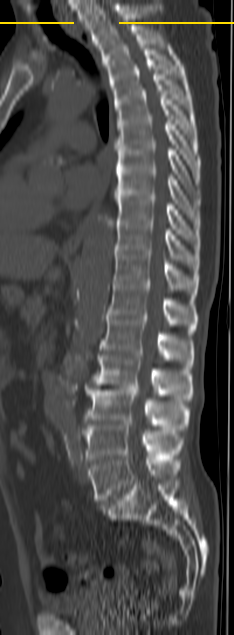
The yellow line on this side view shows where the following axial slice lies.
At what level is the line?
The line runs through the body of T1.
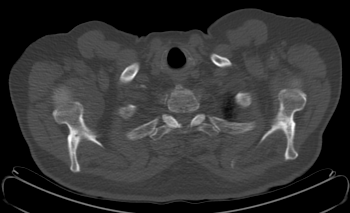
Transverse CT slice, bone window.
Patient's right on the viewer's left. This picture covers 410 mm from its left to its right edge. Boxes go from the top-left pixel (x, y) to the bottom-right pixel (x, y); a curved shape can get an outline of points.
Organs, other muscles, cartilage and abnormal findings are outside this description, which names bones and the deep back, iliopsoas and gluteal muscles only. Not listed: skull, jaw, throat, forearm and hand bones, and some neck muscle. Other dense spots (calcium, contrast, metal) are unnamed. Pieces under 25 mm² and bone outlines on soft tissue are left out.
Part of C7: (173, 86) to (180, 93). T1 at (168, 90) to (199, 112). Part of T2: (151, 115) to (178, 140) and (191, 115) to (217, 136). The left rib 1 is at (234, 91) to (250, 106). Left rib 2 at (206, 115) to (252, 134). Right rib 1: (118, 104) to (134, 118). Right rib 2 at (125, 117) to (160, 139). Left clavicle at (211, 54) to (230, 66). Right clavicle at (120, 63) to (138, 82). Left humerus: (292, 83) to (299, 89). Right humerus: (53, 88) to (73, 107). Left scapula at (262, 89) to (306, 159). Right scapula at outline (73, 101) (82, 106) (83, 120) (101, 145) (84, 141) (78, 146) (78, 171) (70, 168) (67, 144) (69, 129) (65, 124) (56, 121) (53, 115) (56, 108). The left paraspinal muscles are at (189, 132) to (215, 156). Right paraspinal muscles: (153, 132) to (181, 158).